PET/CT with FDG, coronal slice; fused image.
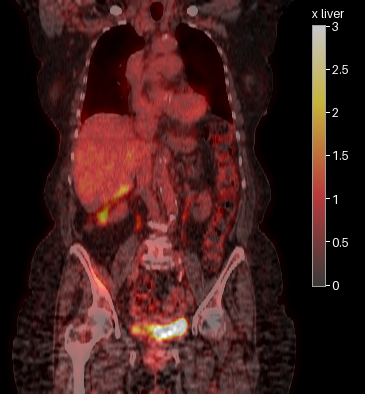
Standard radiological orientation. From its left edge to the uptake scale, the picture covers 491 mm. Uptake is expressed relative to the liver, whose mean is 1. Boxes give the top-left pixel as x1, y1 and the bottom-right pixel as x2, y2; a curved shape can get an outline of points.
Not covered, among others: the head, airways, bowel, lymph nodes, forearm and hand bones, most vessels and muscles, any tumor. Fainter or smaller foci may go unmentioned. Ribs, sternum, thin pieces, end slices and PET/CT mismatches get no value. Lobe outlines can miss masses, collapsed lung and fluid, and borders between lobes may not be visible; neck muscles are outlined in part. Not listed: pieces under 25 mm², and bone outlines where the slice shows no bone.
The plane lies in the middle of the trunk.
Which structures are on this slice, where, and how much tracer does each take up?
Outlined structures:
- Urinary bladder: x1=175 y1=325 x2=184 y2=330
- Left kidney: x1=191 y1=191 x2=211 y2=221
- Right kidney: x1=109 y1=200 x2=128 y2=221
- Liver: x1=73 y1=113 x2=138 y2=212 and x1=150 y1=144 x2=155 y2=152; mean uptake on this slice 1.0 times the whole liver's mean
- Right lower lobe: x1=82 y1=103 x2=126 y2=121
- Right middle lobe: x1=83 y1=84 x2=128 y2=112; mean uptake 0.3 times the liver's
- Left upper lobe: x1=176 y1=25 x2=232 y2=121; mean uptake 0.2 times the liver's
- Right upper lobe: x1=86 y1=25 x2=143 y2=93; mean uptake 0.2 times the liver's
- Pancreas: x1=186 y1=163 x2=201 y2=177
- Stomach: x1=169 y1=138 x2=196 y2=152; mean uptake 0.6 times the liver's
- Myocardium: outline 181,91 195,91 204,100 206,106 204,115 195,124 175,124 174,121 168,118 168,116 171,116 172,119 192,119 199,112 197,100 193,99 192,96 178,96
- Left atrium: x1=165 y1=103 x2=170 y2=112
- Right atrium: x1=132 y1=94 x2=159 y2=118; mean uptake 0.8 times the liver's
- Left ventricle: x1=169 y1=97 x2=198 y2=118; mean uptake 0.8 times the liver's
- Aorta: x1=156 y1=156 x2=178 y2=221 and x1=152 y1=38 x2=176 y2=52 and x1=149 y1=84 x2=159 y2=96 and x1=149 y1=75 x2=157 y2=80; mean uptake 0.8 times the liver's
- Left iliac artery: x1=174 y1=253 x2=183 y2=262
- Left iliac vein: outline 164,250 170,250 170,252 173,253 174,256 176,256 176,259 181,266 180,271 178,271 178,269 176,268 175,263 171,262 170,256 165,255
- Left external iliac vein: x1=186 y1=291 x2=192 y2=305
- Right iliac vein: outline 140,244 145,244 145,249 140,253 135,274 133,275 132,280 128,281 128,284 127,278 134,260 136,259 136,253
- Inferior vena cava: x1=136 y1=116 x2=159 y2=218; mean uptake 0.9 times the liver's
- Portal and splenic vein: x1=177 y1=163 x2=182 y2=168
- Pulmonary artery: x1=149 y1=56 x2=180 y2=77; mean uptake 0.8 times the liver's
- Left gluteus medius: x1=236 y1=263 x2=250 y2=318; mean uptake 0.3 times the liver's
- Right gluteus medius: x1=58 y1=256 x2=79 y2=327; mean uptake 0.4 times the liver's
- Left gluteus minimus: x1=224 y1=275 x2=237 y2=321; mean uptake 0.2 times the liver's
- Right gluteus minimus: outline 81,269 87,275 91,288 91,299 85,315 82,315 74,324 70,324 70,319 78,312 81,302; mean uptake 0.4 times the liver's
- Left iliopsoas: x1=183 y1=250 x2=224 y2=302 and x1=216 y1=338 x2=227 y2=359; mean uptake 0.3 times the liver's
- Right iliopsoas: x1=92 y1=238 x2=137 y2=296; mean uptake 0.5 times the liver's
- Left ilium and acetabulum: outline 240,247 244,253 244,259 233,266 226,278 220,297 222,315 215,315 214,312 211,312 210,315 198,322 197,334 192,334 193,316 212,288 217,284 228,265 233,250 239,250; mean uptake 0.5 times the liver's
- Left inferior pubic (ischiopubic) ramus: x1=171 y1=350 x2=179 y2=362
- Right ilium and acetabulum: outline 73,244 80,244 83,247 94,274 109,294 117,319 119,337 116,337 114,328 103,315 89,315 88,310 93,302 92,285 89,275 78,256 74,252 70,252 70,247; mean uptake 0.7 times the liver's
- Right inferior pubic (ischiopubic) ramus: x1=130 y1=350 x2=135 y2=365
- Sacrum: x1=147 y1=266 x2=159 y2=268
- Left clavicle: x1=188 y1=6 x2=196 y2=15
- Right clavicle: x1=111 y1=6 x2=120 y2=15
- Left femur: x1=199 y1=313 x2=225 y2=337; mean uptake 0.2 times the liver's
- Right femur: x1=64 y1=313 x2=112 y2=393; mean uptake 0.5 times the liver's
- Vertebrae (parts of two levels): x1=153 y1=241 x2=165 y2=243 and x1=144 y1=244 x2=168 y2=262
- Right ribs: x1=118 y1=22 x2=125 y2=24 and x1=103 y1=28 x2=109 y2=30 and x1=92 y1=41 x2=96 y2=46 and x1=86 y1=59 x2=88 y2=65 and x1=84 y1=75 x2=85 y2=83 and x1=81 y1=94 x2=83 y2=99 and x1=77 y1=109 x2=79 y2=118 and x1=75 y1=128 x2=77 y2=137 and x1=71 y1=153 x2=73 y2=158 and x1=68 y1=175 x2=70 y2=183
- Left ribs: x1=189 y1=25 x2=195 y2=27 and x1=205 y1=31 x2=210 y2=37 and x1=217 y1=47 x2=221 y2=52 and x1=223 y1=66 x2=226 y2=71 and x1=226 y1=78 x2=228 y2=87 and x1=228 y1=94 x2=231 y2=102 and x1=232 y1=113 x2=235 y2=118 and x1=236 y1=131 x2=239 y2=140 and x1=239 y1=156 x2=241 y2=165
Increased uptake in or close to the urinary bladder lies at x1=148 y1=319 x2=187 y2=337; peak above 3 times the liver's mean, the top of the scale. Increased uptake in or close to the right kidney lies at x1=100 y1=210 x2=106 y2=218; peak uptake 2.5 times the liver's mean.